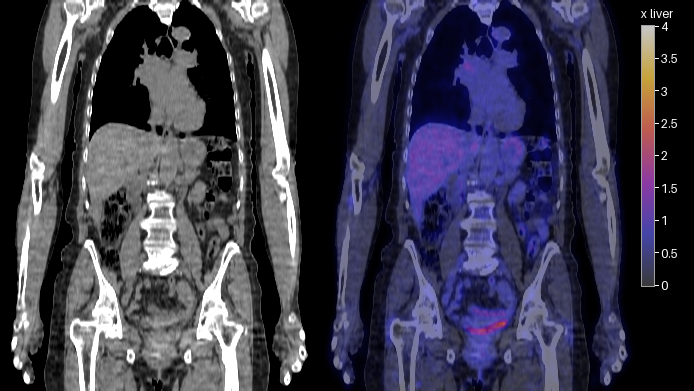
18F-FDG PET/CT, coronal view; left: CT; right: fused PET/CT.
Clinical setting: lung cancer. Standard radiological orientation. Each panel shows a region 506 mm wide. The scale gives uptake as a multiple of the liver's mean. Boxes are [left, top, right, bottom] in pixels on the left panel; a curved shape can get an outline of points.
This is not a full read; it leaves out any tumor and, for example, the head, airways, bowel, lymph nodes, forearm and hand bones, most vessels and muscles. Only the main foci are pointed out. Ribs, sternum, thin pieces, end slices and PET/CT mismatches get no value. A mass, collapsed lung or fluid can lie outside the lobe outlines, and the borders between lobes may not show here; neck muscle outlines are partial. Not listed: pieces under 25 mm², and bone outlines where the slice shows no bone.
The plane lies in the middle of the trunk.
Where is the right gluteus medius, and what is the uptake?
At [67, 250, 91, 321]; mean uptake 0.3 times the liver's.
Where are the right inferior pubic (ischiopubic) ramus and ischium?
At [127, 350, 134, 362].
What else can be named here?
Inferior vena cava: [139, 150, 152, 180] and outline 151,113 154,119 161,119 162,113 162,121 161,124 153,125 155,137 151,143 148,143 146,135 148,134 148,131 153,130 152,125 149,124; mean uptake 0.7 times the liver's
Right gluteus minimus: outline 94,275 96,275 99,288 96,302 89,315 85,315 84,318 78,318 80,313 88,306 93,290
Left iliopsoas: outline 179,210 182,210 188,224 191,225 199,250 200,282 204,281 207,272 210,271 215,260 220,256 221,262 214,281 206,290 202,290 197,282 194,281 194,278 190,277 186,271 178,234; mean uptake 0.2 times the liver's
Aorta: [159, 138, 178, 177] and [174, 28, 190, 40]; mean uptake 0.7 times the liver's
Left ribs: [192, 0, 199, 8] and [174, 3, 180, 8] and [216, 31, 221, 40] and [227, 53, 230, 65] and [230, 72, 234, 80] and [233, 94, 236, 102] and [236, 109, 238, 118] and [236, 125, 239, 140] and [238, 150, 242, 162] and [240, 178, 243, 190] and [237, 200, 239, 205]
Pancreas: [185, 169, 199, 180]; mean uptake 0.7 times the liver's
Left scapula: [232, 0, 253, 21]; mean uptake 0.4 times the liver's
Right lower lobe: [89, 94, 150, 137] and [157, 128, 161, 134]; mean uptake 0.4 times the liver's
Liver: [86, 122, 158, 224]; here 1.0 times the whole liver's mean
Left iliac vein: [178, 263, 190, 281]
Right ilium and acetabulum: outline 85,241 92,241 101,274 104,275 105,281 114,291 120,319 121,337 109,337 110,319 107,315 96,315 94,312 100,293 99,278 91,259 91,253 84,246; mean uptake 0.5 times the liver's
Left humerus: [263, 50, 289, 180] and [251, 0, 266, 18]; mean uptake 0.1 times the liver's
Right iliopsoas: [102, 266, 119, 290]; mean uptake 0.3 times the liver's
Right femur: [69, 313, 112, 390]; mean uptake 0.3 times the liver's
Myocardium: outline 192,97 198,97 204,103 205,118 202,127 199,127 198,130 178,130 176,122 192,125 196,121 199,109
Stomach: [181, 138, 205, 168]; mean uptake 0.9 times the liver's
Right atrium: [152, 106, 161, 118]
Left atrium: [151, 72, 191, 118]; mean uptake 0.7 times the liver's
Left ilium and acetabulum: outline 230,241 232,244 237,244 239,252 233,253 221,278 219,293 221,302 224,303 226,315 214,315 213,318 209,318 207,327 209,328 210,337 197,337 198,322 205,291 215,281 225,247; mean uptake 0.4 times the liver's
Left inferior pubic (ischiopubic) ramus and ischium: [184, 350, 190, 362]
Left femur: [205, 313, 243, 390]; mean uptake 0.3 times the liver's
Left gluteus minimus: outline 222,282 226,282 229,299 233,309 236,310 238,318 233,318 232,313 225,306 225,300 222,296
Sacrum: [162, 269, 169, 274]
Left lower lobe: [193, 122, 235, 140] and [180, 135, 184, 137]; mean uptake 0.2 times the liver's
Left gluteus medius: [228, 253, 249, 318]; mean uptake 0.3 times the liver's
Right middle lobe: [92, 72, 147, 108]; mean uptake 0.3 times the liver's
Right upper lobe: [97, 6, 167, 77]; mean uptake 0.2 times the liver's
Right humerus: outline 66,0 82,0 85,6 84,15 72,25 70,49 60,81 58,96 55,102 51,102 51,84 56,53 67,27 67,13 64,8 and [30, 153, 44, 174]; mean uptake 0.2 times the liver's
Right scapula: [80, 0, 103, 21]; mean uptake 0.4 times the liver's
Pulmonary artery: [141, 63, 168, 74] and [174, 50, 188, 62]; mean uptake 0.8 times the liver's
Left ventricle: [178, 100, 198, 124]; mean uptake 0.7 times the liver's
Vertebrae (parts of five levels): [157, 3, 172, 21] and [148, 194, 168, 199] and [146, 203, 174, 221] and [143, 225, 175, 246] and [146, 247, 176, 265]; mean uptake 0.6 times the liver's
Right ribs: [149, 3, 154, 8] and [107, 31, 112, 43] and [96, 56, 100, 68] and [91, 75, 95, 83] and [89, 91, 91, 99] and [88, 106, 91, 115] and [86, 125, 88, 137] and [83, 150, 86, 162] and [83, 178, 84, 190]
Right iliac vein: outline 141,253 145,253 145,259 142,260 142,262 140,263 139,268 137,269 137,271 134,272 133,281 131,282 131,287 126,287 126,282 128,281 128,278 130,278 131,275 133,274 133,272 135,271 135,266 137,265 139,256 141,255
Left upper lobe: [172, 3, 235, 121]; mean uptake 0.2 times the liver's
Right psoas: [120, 216, 141, 281]; mean uptake 0.3 times the liver's
Further areas of uptake in the abdomen or pelvis: [176, 322, 184, 327] and [161, 328, 164, 331]; highest among them: peak uptake 2.4 times the liver's mean.